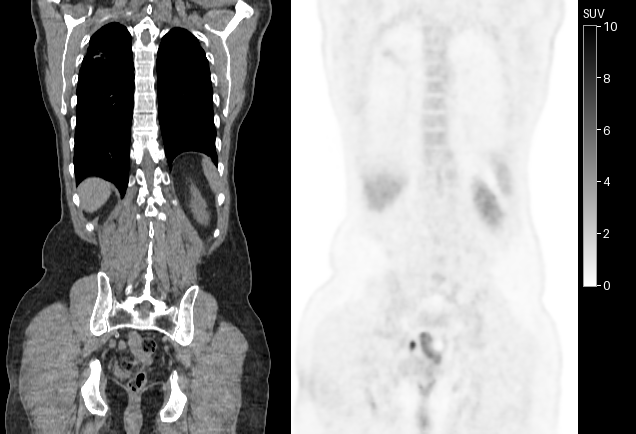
FDG PET/CT, coronal reformat; left: CT; right: PET, darker meaning more uptake.
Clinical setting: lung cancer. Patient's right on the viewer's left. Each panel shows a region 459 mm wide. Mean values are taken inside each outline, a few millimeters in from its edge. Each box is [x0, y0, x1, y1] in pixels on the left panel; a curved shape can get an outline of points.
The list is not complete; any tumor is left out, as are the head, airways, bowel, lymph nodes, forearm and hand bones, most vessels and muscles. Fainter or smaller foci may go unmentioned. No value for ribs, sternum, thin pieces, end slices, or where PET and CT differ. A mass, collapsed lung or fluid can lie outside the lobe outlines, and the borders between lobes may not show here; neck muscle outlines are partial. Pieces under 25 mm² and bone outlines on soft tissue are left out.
The plane lies in the back part of the trunk.
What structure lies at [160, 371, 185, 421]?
Left ischium, SUVmean about 1.0.
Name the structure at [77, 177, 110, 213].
Liver, SUVmean about 2.5.
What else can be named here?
Vertebrae (parts of 16 levels): [147, 5, 151, 13] and [135, 18, 156, 31] and [134, 28, 143, 46] and [147, 30, 157, 46] and [134, 49, 153, 64] and [135, 65, 152, 80] and [135, 79, 154, 96] and [133, 97, 155, 111] and [132, 114, 157, 131] and [132, 132, 157, 148] and [133, 149, 142, 164] and [149, 149, 158, 162] and [154, 169, 161, 183] and [136, 170, 146, 194] and [156, 186, 165, 205] and [136, 188, 143, 205] and [144, 199, 156, 215] and [171, 200, 175, 203] and [160, 213, 165, 219] and [136, 214, 139, 219] and [149, 223, 153, 236] and [148, 242, 151, 259] and [146, 260, 151, 277] and [144, 278, 150, 292] and [127, 286, 130, 292]; SUVmean about 1.7
Left gluteus medius: [194, 290, 217, 349]; SUVmean about 0.7
Left upper lobe: [161, 26, 199, 45]
Spleen: [201, 158, 217, 192]; SUVmean about 2.2, similar to the liver
Right hip bone: [81, 360, 106, 415]; SUVmean about 0.9
Left kidney: [188, 186, 209, 224]
Left ribs: [160, 30, 166, 36] and [194, 32, 207, 45] and [154, 46, 157, 52] and [206, 53, 212, 62] and [211, 76, 216, 85] and [213, 95, 218, 106] and [214, 116, 218, 127] and [216, 139, 220, 150] and [160, 149, 163, 157] and [218, 163, 222, 175] and [162, 174, 168, 183] and [219, 195, 223, 205] and [214, 230, 218, 236]
Right gluteus maximus: [23, 302, 77, 433]; SUVmean about 0.7
Left deep back muscles: [152, 206, 193, 294] and [152, 0, 171, 25]; SUVmean about 0.8
Right ilium: [90, 272, 111, 335]; SUVmean about 1.2
Right lower lobe: [74, 61, 134, 194]; SUVmean about 0.6, well below the liver
Left gluteus maximus: [190, 323, 245, 433]; SUVmean about 0.7
Left ilium: [175, 285, 197, 345]; SUVmean about 1.2
Left lower lobe: [156, 40, 217, 166]; SUVmean about 0.5, well below the liver
Left scapula: outline 238,2 248,5 251,9 251,15 239,20 225,39 229,58 229,92 226,115 224,115 223,111 227,103 229,90 227,54 219,35 208,31 206,26 216,32 224,30 235,15; SUVmean about 0.6
Right deep back muscles: [102, 207, 147, 292] and [127, 0, 145, 22]; SUVmean about 0.8
Right upper lobe: [79, 23, 132, 71]; SUVmean about 0.5, well below the liver
Right scapula: outline 65,14 69,14 75,19 84,18 84,20 73,26 65,47 62,67 64,79 62,99 65,111 62,113 62,60 68,32 and [48, 0, 59, 3]; SUVmean about 0.6
Right ribs: [128, 26, 132, 34] and [80, 37, 88, 48] and [76, 56, 81, 66] and [72, 76, 76, 85] and [71, 97, 76, 108] and [71, 118, 75, 129] and [69, 139, 73, 150] and [130, 151, 132, 157] and [69, 163, 73, 176] and [129, 177, 134, 185] and [73, 195, 78, 205] and [87, 225, 92, 229]
Sacrum: [105, 293, 178, 338]; SUVmean about 1.0
Right gluteus medius: [69, 274, 96, 335]; SUVmean about 0.6
There is increased uptake outside the named organs at [130, 334, 142, 357] and [119, 341, 123, 349] (brightest of these: peak SUV 7.2 in this picture).